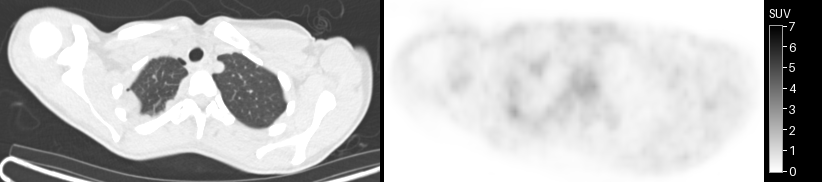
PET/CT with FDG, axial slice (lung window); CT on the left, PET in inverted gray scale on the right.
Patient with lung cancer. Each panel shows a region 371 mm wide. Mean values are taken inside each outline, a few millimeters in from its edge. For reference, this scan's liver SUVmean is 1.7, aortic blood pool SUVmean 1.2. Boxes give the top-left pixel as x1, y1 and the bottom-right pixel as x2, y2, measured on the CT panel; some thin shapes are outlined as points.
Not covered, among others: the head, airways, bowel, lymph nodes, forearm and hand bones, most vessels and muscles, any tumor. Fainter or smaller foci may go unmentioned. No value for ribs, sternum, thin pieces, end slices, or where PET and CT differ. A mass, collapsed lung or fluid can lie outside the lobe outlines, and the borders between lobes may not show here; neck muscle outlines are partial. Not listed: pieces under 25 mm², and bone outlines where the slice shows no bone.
Thoracic level.
Left upper lobe x1=212 y1=52 x2=285 y2=128: SUVmean about 0.4, well below the liver. The right upper lobe is at x1=128 y1=56 x2=187 y2=115, SUVmean about 0.7, below the liver. Left deep back muscles, x1=205 y1=119 x2=230 y2=142, SUVmean about 0.4. Right deep back muscles x1=169 y1=118 x2=196 y2=138: SUVmean about 0.6. Left clavicle, x1=215 y1=23 x2=249 y2=48, SUVmean about 1.0. Right clavicle at x1=117 y1=25 x2=161 y2=38. Right humerus, x1=29 y1=22 x2=62 y2=58, SUVmean about 0.4. Left scapula outline 324,91 333,96 335,106 322,117 306,144 304,158 298,163 292,162 295,152 292,145 273,148 258,158 258,149 289,139 311,124 319,95: SUVmean about 0.9. Right scapula outline 74,25 82,28 86,38 87,56 82,70 85,93 96,112 117,133 117,140 89,105 61,79 65,67 57,63 57,59 63,49 74,43: SUVmean about 0.8. Vertebrae (parts of two levels), x1=189 y1=72 x2=215 y2=96 and x1=184 y1=100 x2=195 y2=108 and x1=206 y1=101 x2=231 y2=125 and x1=187 y1=108 x2=205 y2=137 and x1=172 y1=111 x2=186 y2=123, SUVmean about 1.8. Right ribs at x1=132 y1=58 x2=147 y2=69 and x1=112 y1=86 x2=120 y2=97 and outline 180,103 180,108 161,125 147,133 137,131 137,127 157,119 and x1=117 y1=109 x2=125 y2=120. Left ribs at x1=243 y1=52 x2=262 y2=65 and x1=278 y1=73 x2=290 y2=89 and x1=216 y1=96 x2=227 y2=112 and x1=286 y1=102 x2=294 y2=114 and x1=269 y1=124 x2=285 y2=134.